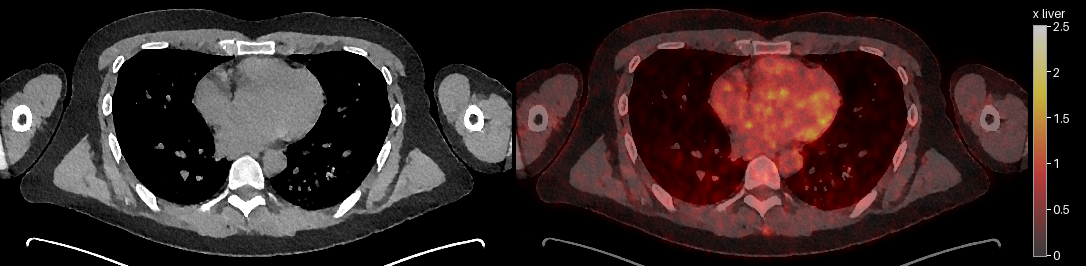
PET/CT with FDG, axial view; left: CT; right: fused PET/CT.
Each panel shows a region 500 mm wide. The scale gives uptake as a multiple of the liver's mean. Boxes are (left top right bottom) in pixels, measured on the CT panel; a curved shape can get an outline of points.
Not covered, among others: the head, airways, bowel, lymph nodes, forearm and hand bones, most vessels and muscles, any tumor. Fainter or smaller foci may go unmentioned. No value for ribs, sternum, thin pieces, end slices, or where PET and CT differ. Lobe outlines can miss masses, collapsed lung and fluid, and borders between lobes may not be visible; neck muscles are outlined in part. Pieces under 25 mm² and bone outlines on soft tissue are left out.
Chest.
Lower lobe of the left lung (270 121 389 210): about 0.3 x liver. The lower lobe of the right lung is at (118 123 229 205), about 0.4 x liver. Middle lobe of the right lung, (112 49 231 136), about 0.2 x liver. Upper lobe of the left lung (293 51 390 131): about 0.2 x liver. Heart muscle, outline 291,69 313,72 322,81 327,96 316,125 297,137 289,137 286,132 303,123 314,108 314,87 308,79 297,75 277,91 270,94 258,92 261,86, about 0.9 x liver. Left atrium, (218 113 287 151), about 0.8 x liver. The right atrium is at (192 75 233 126), about 0.8 x liver. The left ventricle is at (252 76 314 129), about 1.0 x liver. Right ventricle (223 56 291 88): about 0.8 x liver. Aorta (262 149 286 174): about 0.8 x liver. Left paraspinal muscles, (251 207 299 232), about 0.3 x liver. Right paraspinal muscles, (198 207 242 231), about 0.3 x liver. Left humerus (465 106 484 130): about 0.2 x liver. Right humerus (12 105 31 131): about 0.2 x liver. Sternum at (236 41 273 54). Vertebra (229 157 263 188) and (229 197 264 217): about 0.7 x liver. Right ribs: (141 43 166 48) and (112 56 123 72) and (103 95 111 115) and (109 135 120 163) and (138 186 160 209) and (195 188 229 211). Left ribs at (345 47 367 55) and (381 67 391 85) and (392 106 400 126) and (377 143 390 172) and (332 192 357 217).